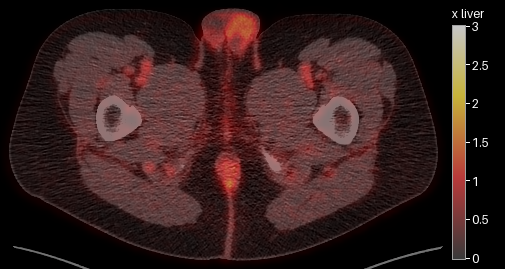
PET/CT with FDG, axial slice; PET fused with CT.
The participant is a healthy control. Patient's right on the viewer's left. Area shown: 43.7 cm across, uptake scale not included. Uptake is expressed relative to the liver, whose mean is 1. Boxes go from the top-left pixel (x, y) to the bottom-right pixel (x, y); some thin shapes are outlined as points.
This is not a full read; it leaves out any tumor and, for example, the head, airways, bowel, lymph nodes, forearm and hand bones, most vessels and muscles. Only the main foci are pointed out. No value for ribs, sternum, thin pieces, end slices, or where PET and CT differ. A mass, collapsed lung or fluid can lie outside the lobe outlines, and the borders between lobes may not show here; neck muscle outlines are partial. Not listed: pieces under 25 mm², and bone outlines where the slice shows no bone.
The slice passes through the pelvis.
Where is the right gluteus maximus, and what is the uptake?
At (81, 155) to (199, 224); mean uptake 0.3 times the liver's.
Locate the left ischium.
At (263, 148) to (280, 171).
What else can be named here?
Left gluteus maximus: (270, 155) to (372, 227); mean uptake 0.3 times the liver's
Left femur: (313, 96) to (358, 144); mean uptake 0.2 times the liver's
Right femur: (96, 94) to (141, 141); mean uptake 0.2 times the liver's